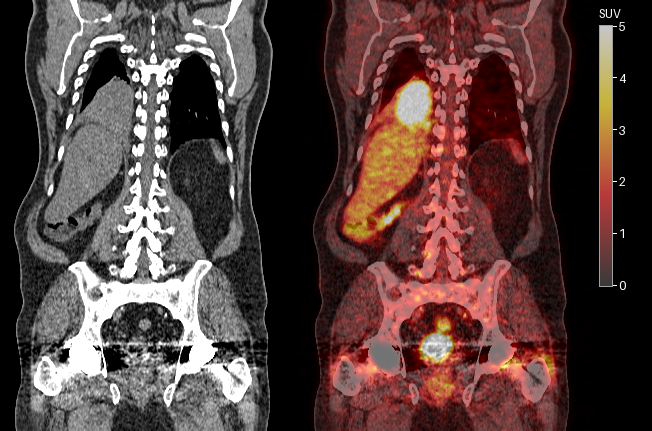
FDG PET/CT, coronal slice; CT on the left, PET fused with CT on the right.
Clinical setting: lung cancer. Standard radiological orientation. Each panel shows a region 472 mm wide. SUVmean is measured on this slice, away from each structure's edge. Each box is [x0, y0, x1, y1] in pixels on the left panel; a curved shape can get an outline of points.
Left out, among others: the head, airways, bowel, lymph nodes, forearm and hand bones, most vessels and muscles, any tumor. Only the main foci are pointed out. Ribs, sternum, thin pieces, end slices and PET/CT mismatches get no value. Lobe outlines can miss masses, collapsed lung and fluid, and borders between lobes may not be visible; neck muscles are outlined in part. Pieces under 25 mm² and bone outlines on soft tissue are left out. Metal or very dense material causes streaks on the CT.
The plane lies in the back part of the trunk.
The liver is at [44, 124, 121, 222]. Left lower lobe at [169, 56, 224, 151]. Right lower lobe: outline 97,64 98,66 106,67 121,64 123,70 119,72 124,73 127,80 120,78 120,75 115,72 108,80 97,86 91,98 82,108 86,84. Right upper lobe at [97, 51, 119, 66]. The spleen is at [213, 146, 224, 162]. Left deep back muscles [156, 21, 175, 61] and [167, 214, 174, 224] and [168, 240, 171, 244]: SUVmean about 0.8. Right deep back muscles [129, 17, 149, 61]: SUVmean about 0.8. Right gluteus maximus: [53, 418, 56, 426]. Left gluteus medius, [200, 270, 242, 340], SUVmean about 0.8. Right gluteus medius, [37, 272, 75, 344], SUVmean about 0.8. The left gluteus minimus is at [204, 326, 217, 338]. Right gluteus minimus, outline 79,309 83,315 81,327 78,333 65,340 66,335 70,333, SUVmean about 0.9. The left hip bone is at outline 199,259 208,260 210,267 202,275 198,283 196,319 199,331 206,339 212,341 214,351 212,357 205,361 196,372 184,374 180,377 171,395 171,400 166,406 164,390 168,384 175,381 180,341 184,334 184,326 181,320 176,318 180,310 183,281 185,275 192,269 195,260, SUVmean about 1.0. Right hip bone [68, 260, 107, 378]: SUVmean about 0.7. Right inferior pubic (ischiopubic) ramus and ischium [110, 384, 118, 404]: SUVmean about 0.9. The sacrum is at [103, 277, 182, 316], SUVmean about 1.6. Left femur, [218, 358, 251, 402], SUVmean about 0.6. The right femur is at [34, 356, 61, 394] and [68, 343, 99, 374], SUVmean about 0.4. Left scapula, outline 231,0 240,0 240,3 224,28 224,35 229,43 235,69 234,87 231,95 229,95 228,90 233,83 234,73 224,36 219,27 199,25 198,23 195,25 193,21 197,19 201,22 225,22 230,10, SUVmean about 0.7. Right scapula: outline 70,0 76,0 78,14 81,17 83,15 108,15 110,18 108,21 96,16 83,19 81,33 72,41 64,62 63,93 57,93 65,52 72,37 81,27. Vertebrae (parts of 15 levels), [151, 26, 154, 35] and [151, 41, 153, 50] and [150, 54, 155, 63] and [134, 60, 170, 78] and [141, 77, 149, 83] and [156, 77, 165, 85] and [143, 90, 146, 102] and [157, 92, 160, 102] and [141, 109, 146, 121] and [155, 111, 160, 121] and [138, 126, 144, 138] and [155, 126, 160, 138] and [137, 144, 143, 155] and [155, 144, 160, 156] and [135, 161, 140, 173] and [153, 163, 158, 175] and [129, 178, 140, 201] and outline 154,178 157,185 165,191 165,194 153,194 151,197 150,209 150,206 148,205 148,193 150,192 150,186 152,185 152,180 and [123, 197, 160, 229] and [164, 206, 169, 211] and [117, 219, 132, 231] and [155, 219, 163, 231] and [131, 227, 156, 252] and [167, 227, 175, 233] and [157, 240, 161, 250] and [122, 242, 130, 254] and [129, 247, 139, 267] and [147, 247, 157, 265] and [159, 253, 163, 256] and [109, 259, 135, 274] and [148, 259, 166, 274] and [169, 264, 175, 271], SUVmean about 1.5. Right ribs: [90, 36, 122, 46] and [120, 45, 132, 51] and [84, 51, 94, 61] and [128, 58, 134, 66] and [78, 64, 87, 74] and [133, 71, 138, 81] and [75, 79, 81, 87] and [136, 88, 140, 98] and [72, 92, 78, 102] and [136, 107, 139, 117] and [67, 114, 71, 128] and [134, 124, 138, 132] and [58, 146, 63, 158] and [132, 146, 136, 155] and [128, 167, 133, 175] and [48, 184, 53, 194]. The left ribs are at [186, 34, 204, 42] and [176, 45, 193, 51] and [195, 49, 213, 57] and [172, 58, 179, 68] and [211, 64, 218, 76] and [166, 75, 171, 83] and [215, 81, 221, 91] and [162, 88, 167, 100] and [218, 99, 223, 111] and [161, 105, 165, 117] and [222, 122, 226, 134] and [161, 127, 165, 136] and [162, 144, 166, 155] and [227, 146, 231, 160] and [160, 171, 165, 177] and [230, 186, 232, 198].
An area of increased uptake lies in the chest, right of the midline, covering [97, 82, 131, 125]; peak over SUV 5, where the scale ends. Focal uptake in the lower chest or upper abdomen, right of the midline, at [126, 124, 129, 126]: peak SUV 4.6 in this picture.
There is also increased uptake at [122, 334, 152, 359] and [84, 208, 99, 222] (brightest of these: peak over SUV 5, where the scale ends).